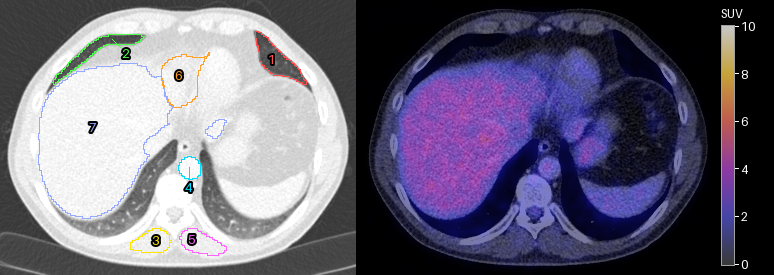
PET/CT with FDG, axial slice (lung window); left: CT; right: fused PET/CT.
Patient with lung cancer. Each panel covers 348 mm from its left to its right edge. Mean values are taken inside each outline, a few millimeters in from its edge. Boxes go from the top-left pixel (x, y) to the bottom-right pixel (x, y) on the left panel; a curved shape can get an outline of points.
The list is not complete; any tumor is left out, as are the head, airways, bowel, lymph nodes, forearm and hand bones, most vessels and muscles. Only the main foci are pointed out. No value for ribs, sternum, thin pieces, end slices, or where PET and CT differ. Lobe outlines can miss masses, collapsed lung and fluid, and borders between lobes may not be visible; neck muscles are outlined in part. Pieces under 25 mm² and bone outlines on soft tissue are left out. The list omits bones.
Lower chest and upper abdomen.
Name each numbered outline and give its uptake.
1: upper lobe of the left lung, mean SUV 0.4
2: middle lobe of the right lung
3: right paraspinal muscles, mean SUV 0.9
4: aorta, mean SUV 2.4
5: left paraspinal muscles, mean SUV 0.9
6: right ventricle
7: liver, mean SUV 3.4
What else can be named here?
Lower lobe of the left lung: outline (202, 142) (206, 143) (211, 156) (221, 192) (239, 213) (264, 219) (291, 208) (304, 194) (303, 199) (288, 218) (266, 235) (247, 239) (227, 235) (213, 224) (202, 205) (202, 166) (199, 161); mean SUV 0.8
Lower lobe of the right lung: outline (172, 140) (177, 140) (175, 159) (158, 176) (146, 212) (129, 229) (112, 236) (88, 235) (62, 218) (56, 208) (67, 216) (82, 220) (98, 219) (112, 213) (127, 198) (145, 163); mean SUV 1.0
Spleen: (221, 173) to (303, 215); mean SUV 2.0
Stomach with its contents: (216, 114) to (257, 164); mean SUV 2.7
Heart muscle: (198, 49) to (241, 110); mean SUV 1.5
IVC: (144, 126) to (171, 155); mean SUV 2.4